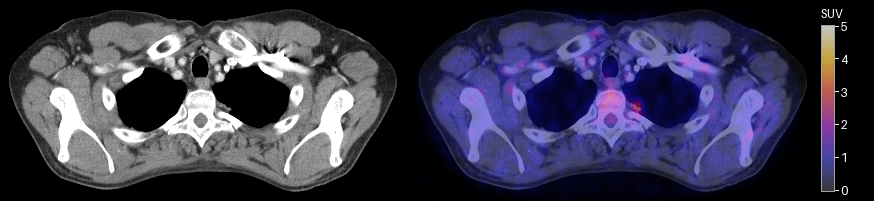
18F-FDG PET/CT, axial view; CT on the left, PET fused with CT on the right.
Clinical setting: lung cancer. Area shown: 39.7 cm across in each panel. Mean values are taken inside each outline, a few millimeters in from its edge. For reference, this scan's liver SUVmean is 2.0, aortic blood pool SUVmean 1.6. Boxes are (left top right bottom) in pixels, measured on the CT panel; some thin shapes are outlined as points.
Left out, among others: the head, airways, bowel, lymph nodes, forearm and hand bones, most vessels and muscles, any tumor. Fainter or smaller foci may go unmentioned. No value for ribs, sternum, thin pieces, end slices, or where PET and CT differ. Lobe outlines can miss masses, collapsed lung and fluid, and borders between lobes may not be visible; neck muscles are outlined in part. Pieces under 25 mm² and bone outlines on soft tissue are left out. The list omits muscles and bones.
Level of the thoracic inlet.
[{"structure": "left upper lobe", "location": "(214 67 288 126)", "uptake": "SUVmean 0.5, well below the liver"}, {"structure": "right upper lobe", "location": "(117 70 185 131)", "uptake": "SUVmean 0.5, well below the liver"}, {"structure": "left thyroid lobe", "location": "(210 51 219 62)"}]